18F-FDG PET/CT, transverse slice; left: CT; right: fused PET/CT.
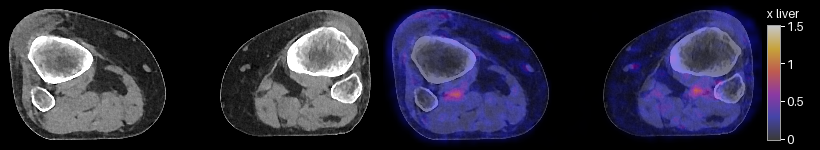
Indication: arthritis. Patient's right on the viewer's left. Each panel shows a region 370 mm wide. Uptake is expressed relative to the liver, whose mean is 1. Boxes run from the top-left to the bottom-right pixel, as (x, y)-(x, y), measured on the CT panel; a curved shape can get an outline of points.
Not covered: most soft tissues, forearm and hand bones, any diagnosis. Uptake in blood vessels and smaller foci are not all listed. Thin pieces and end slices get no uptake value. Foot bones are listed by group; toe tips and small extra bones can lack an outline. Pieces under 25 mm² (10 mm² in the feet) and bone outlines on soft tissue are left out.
Lower legs.
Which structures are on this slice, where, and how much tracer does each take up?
Left fibula, (332, 74)-(361, 102), mean uptake 0.1 times the liver's. The right fibula is at (31, 89)-(54, 110), mean uptake 0.1 times the liver's. The left tibia is at (287, 26)-(358, 76), mean uptake 0.1 times the liver's. Right tibia, (28, 35)-(93, 82), mean uptake 0.1 times the liver's.